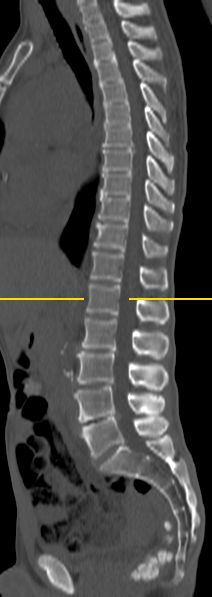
The yellow line on this side view shows where the following axial slice lies.
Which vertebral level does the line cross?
The line crosses the L1 vertebral body.
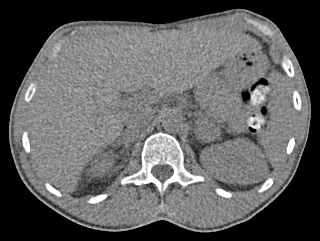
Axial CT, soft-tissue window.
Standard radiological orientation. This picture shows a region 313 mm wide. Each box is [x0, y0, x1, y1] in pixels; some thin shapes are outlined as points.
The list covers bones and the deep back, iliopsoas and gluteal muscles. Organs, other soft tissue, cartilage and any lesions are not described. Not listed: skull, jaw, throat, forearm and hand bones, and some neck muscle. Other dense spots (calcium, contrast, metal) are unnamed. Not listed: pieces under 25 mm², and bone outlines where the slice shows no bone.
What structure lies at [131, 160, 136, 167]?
Right psoas muscle.
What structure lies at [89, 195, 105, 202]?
Right rib 12.
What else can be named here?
Right paraspinal muscles: [83, 188, 156, 220]
Left paraspinal muscles: [168, 184, 245, 222]
Left rib 10: [288, 138, 293, 153]
Right rib 10: [23, 132, 28, 150]
Right rib 11: [46, 184, 59, 194]
Left rib 9: [294, 92, 299, 108]
Left rib 8: [283, 61, 293, 74]
L1: outline 160,133 176,139 182,151 183,169 192,176 202,177 203,181 186,185 172,181 160,190 151,181 140,184 121,182 140,172 144,142
Left rib 12: [217, 189, 230, 196]
Left rib 11: [260, 178, 272, 191]
Right rib 9: [26, 84, 35, 99]